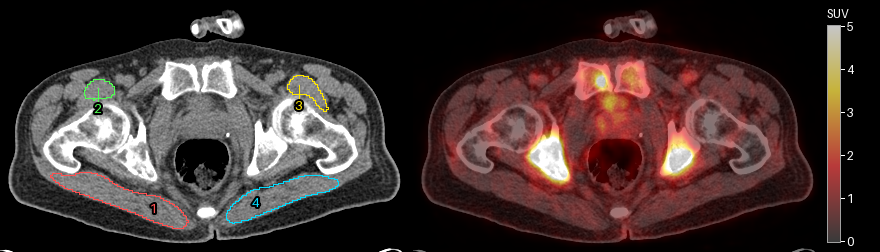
PET/CT with FDG, axial view; CT on the left, PET fused with CT on the right.
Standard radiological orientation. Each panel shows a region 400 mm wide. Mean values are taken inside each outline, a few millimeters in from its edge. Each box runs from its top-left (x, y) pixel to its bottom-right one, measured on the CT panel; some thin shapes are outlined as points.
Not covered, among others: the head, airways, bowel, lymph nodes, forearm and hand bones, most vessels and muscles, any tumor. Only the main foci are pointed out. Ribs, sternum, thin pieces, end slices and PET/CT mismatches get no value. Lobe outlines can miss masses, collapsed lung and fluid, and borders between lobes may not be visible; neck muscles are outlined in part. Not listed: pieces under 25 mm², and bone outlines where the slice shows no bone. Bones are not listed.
Pelvic level.
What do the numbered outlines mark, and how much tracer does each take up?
1: right gluteus maximus, mean SUV 0.7
2: right iliopsoas muscle, mean SUV 0.7
3: left iliopsoas muscle, mean SUV 0.7
4: left gluteus maximus, mean SUV 0.7
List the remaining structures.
Left iliac or femoral artery: (276, 70) to (285, 80)
Right iliac or femoral artery: (115, 75) to (123, 83)
Left iliac or femoral vein: (266, 73) to (275, 83)
Right iliac or femoral vein: (122, 75) to (134, 85)
Right gluteus medius: (33, 127) to (41, 140)
There is a focus of increased uptake in the right pelvic bone (peak above the display maximum of SUV 5), at (116, 135) to (154, 180). A focus of increased uptake lies in the left pelvic bone, at (252, 146) to (279, 173); peak above the display maximum of SUV 5. Focal uptake in the right pelvic bone, at (183, 75) to (192, 87): peak above the display maximum of SUV 5.